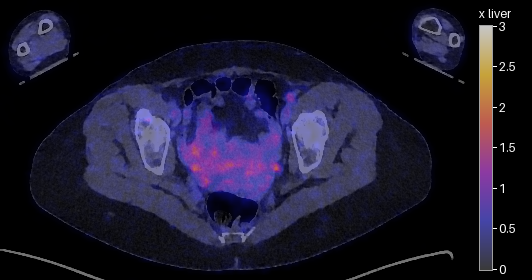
PET/CT with FDG, transverse slice; PET fused with CT.
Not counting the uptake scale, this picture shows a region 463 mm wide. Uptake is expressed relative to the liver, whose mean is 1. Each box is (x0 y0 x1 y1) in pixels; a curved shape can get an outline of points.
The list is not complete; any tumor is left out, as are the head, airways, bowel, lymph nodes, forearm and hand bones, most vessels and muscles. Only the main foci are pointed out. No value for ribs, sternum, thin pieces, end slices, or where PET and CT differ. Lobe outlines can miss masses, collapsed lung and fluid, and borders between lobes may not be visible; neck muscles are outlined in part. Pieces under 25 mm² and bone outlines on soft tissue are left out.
Pelvic level.
Left external iliac or femoral artery: (286 93 294 105). Right external iliac or femoral artery: (169 98 176 108). Left external iliac or femoral vein at (281 104 289 123). The right external iliac or femoral vein is at (172 107 180 123). Left gluteus maximus outline 370,156 374,171 363,185 301,215 276,234 265,237 260,234 264,219 287,198 353,169: about 0.2 x liver. The right gluteus maximus is at outline 90,161 99,162 113,175 139,182 176,199 187,212 205,224 211,237 200,240 142,206 93,188 87,178, about 0.2 x liver. Left gluteus medius outline 358,104 371,107 376,115 371,155 340,174 321,177 320,173 340,158 354,137 354,110: about 0.2 x liver. The right gluteus medius is at (86 109 126 174), about 0.2 x liver. The left gluteus minimus is at (320 106 349 168), about 0.2 x liver. Right gluteus minimus (113 109 142 165): about 0.2 x liver. The left iliopsoas muscle is at (292 86 337 112), about 0.3 x liver. Right iliopsoas muscle (127 87 172 120): about 0.3 x liver. Left iliac bone and acetabulum, (291 111 329 173), about 0.3 x liver. Right iliac bone and acetabulum (135 108 169 176): about 0.3 x liver. Coccyx or lowest sacrum: (219 227 255 242).